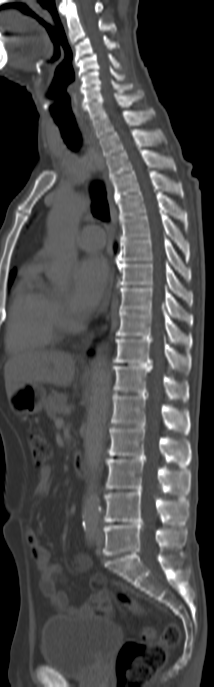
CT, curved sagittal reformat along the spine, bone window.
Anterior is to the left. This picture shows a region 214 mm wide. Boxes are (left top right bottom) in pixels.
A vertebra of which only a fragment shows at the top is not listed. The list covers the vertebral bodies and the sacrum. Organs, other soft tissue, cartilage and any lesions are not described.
[{"structure": "C2", "location": "(65 0 84 44) (only partly shown)"}, {"structure": "C3", "location": "(75 42 91 55)"}, {"structure": "C4", "location": "(78 57 96 71)"}, {"structure": "C5", "location": "(83 72 97 85)"}, {"structure": "C6", "location": "(84 87 100 99)"}, {"structure": "C7", "location": "(88 102 104 116)"}, {"structure": "T1", "location": "(94 118 110 134)"}, {"structure": "T2", "location": "(102 135 120 153)"}, {"structure": "T3", "location": "(107 155 130 173)"}, {"structure": "T4", "location": "(113 174 138 195)"}, {"structure": "T5", "location": "(117 195 144 215)"}, {"structure": "T6", "location": "(122 216 149 238)"}, {"structure": "T7", "location": "(119 240 151 260)"}, {"structure": "T8", "location": "(121 264 151 284)"}, {"structure": "T9", "location": "(122 288 151 308)"}, {"structure": "T10", "location": "(119 315 149 335)"}, {"structure": "T11", "location": "(116 339 149 362)"}, {"structure": "T12", "location": "(115 366 146 392)"}, {"structure": "L1", "location": "(111 396 146 422)"}, {"structure": "L2", "location": "(110 429 144 455)"}, {"structure": "L3", "location": "(107 459 143 488)"}, {"structure": "L4", "location": "(106 492 140 521)"}, {"structure": "L5", "location": "(105 525 140 554)"}, {"structure": "sacrum and coccyx", "location": "(105 552 195 677)"}]